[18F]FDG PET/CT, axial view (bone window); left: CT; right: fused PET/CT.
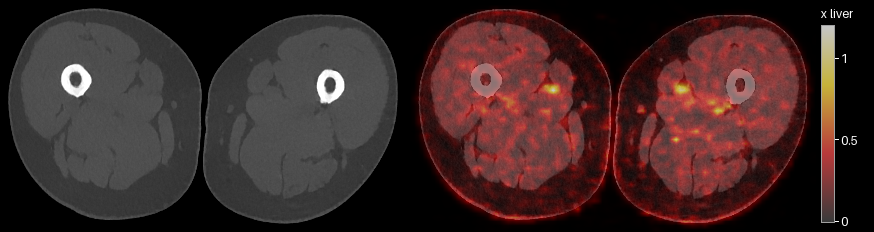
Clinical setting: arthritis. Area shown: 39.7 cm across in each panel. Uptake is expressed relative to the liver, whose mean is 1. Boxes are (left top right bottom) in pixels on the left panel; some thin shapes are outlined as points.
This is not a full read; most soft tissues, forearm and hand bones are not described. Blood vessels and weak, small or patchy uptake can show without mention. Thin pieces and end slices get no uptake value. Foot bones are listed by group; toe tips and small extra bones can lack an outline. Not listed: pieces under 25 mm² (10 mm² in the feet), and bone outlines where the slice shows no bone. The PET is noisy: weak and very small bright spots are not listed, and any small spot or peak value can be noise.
Thighs.
[{"structure": "left femur", "location": "(316 67 345 103)", "uptake": "mean uptake 0.2 times the liver's"}, {"structure": "right femur", "location": "(61 62 92 96)", "uptake": "mean uptake 0.2 times the liver's"}]